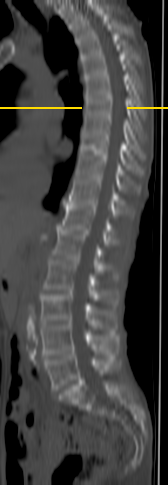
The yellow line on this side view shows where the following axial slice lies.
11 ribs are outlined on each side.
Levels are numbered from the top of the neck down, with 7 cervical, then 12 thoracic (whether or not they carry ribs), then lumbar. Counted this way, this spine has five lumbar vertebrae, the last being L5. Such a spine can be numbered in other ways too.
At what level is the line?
The line runs through the body of T7.
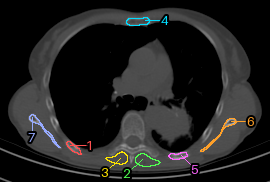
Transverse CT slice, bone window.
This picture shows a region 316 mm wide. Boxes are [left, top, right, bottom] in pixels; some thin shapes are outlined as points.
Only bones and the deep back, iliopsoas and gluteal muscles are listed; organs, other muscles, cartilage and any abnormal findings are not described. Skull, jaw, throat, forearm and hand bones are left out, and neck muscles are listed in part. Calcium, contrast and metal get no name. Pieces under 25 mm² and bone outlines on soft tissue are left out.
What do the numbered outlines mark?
1: right 7th rib
2: left deep back muscles
3: right deep back muscles
4: sternum
5: left 7th rib
6: left scapula
7: right scapula
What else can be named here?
Part of T6: [129, 154, 133, 162]
T7 vertebra: [122, 113, 144, 139] and [108, 144, 157, 156]
Left 3rd rib: [201, 30, 215, 46]
Left 4th rib: [222, 73, 227, 88]
Left 5th rib: [216, 102, 222, 117]
Left 6th rib: [202, 127, 211, 142]
Right 3rd rib: [60, 30, 78, 47]
Right 4th rib: [44, 71, 49, 87]
Right 5th rib: [47, 99, 52, 110]
Right 6th rib: [51, 117, 58, 131]